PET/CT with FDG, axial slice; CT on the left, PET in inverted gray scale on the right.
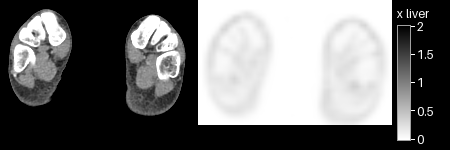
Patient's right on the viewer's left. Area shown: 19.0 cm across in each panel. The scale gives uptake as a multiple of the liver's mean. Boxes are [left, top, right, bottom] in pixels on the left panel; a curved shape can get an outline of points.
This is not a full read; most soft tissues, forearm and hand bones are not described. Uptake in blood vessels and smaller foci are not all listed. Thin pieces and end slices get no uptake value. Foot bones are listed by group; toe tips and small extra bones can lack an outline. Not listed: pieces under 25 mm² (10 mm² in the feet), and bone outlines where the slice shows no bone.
Ankle or foot level.
Anatomy and uptake:
Right tarsal and metatarsal bones: [14, 12, 65, 72]; mean uptake 0.1 times the liver's
Left tarsal bones: [131, 16, 179, 78]; mean uptake 0.1 times the liver's